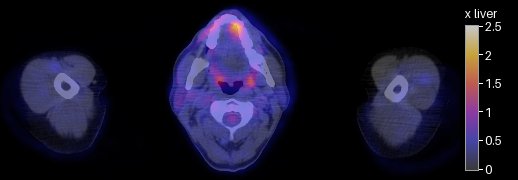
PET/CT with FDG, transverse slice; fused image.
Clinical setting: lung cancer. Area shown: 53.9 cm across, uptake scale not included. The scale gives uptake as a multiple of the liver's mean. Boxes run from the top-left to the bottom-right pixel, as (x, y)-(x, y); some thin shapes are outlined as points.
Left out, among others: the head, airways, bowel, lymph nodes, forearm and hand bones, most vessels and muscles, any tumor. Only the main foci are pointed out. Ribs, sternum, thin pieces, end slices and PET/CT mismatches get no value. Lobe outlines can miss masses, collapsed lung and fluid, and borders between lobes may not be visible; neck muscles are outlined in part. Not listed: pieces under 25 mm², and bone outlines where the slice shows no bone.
Level of the upper cervical spine.
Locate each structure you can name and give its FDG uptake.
Structures:
- Left humerus: (385, 76)-(407, 101); mean uptake 0.3 times the liver's
- Right humerus: (54, 73)-(78, 98); mean uptake 0.2 times the liver's
- Cervical vertebra: (211, 99)-(252, 136); mean uptake 0.6 times the liver's
Focal uptake at the level of the upper neck, over 4 cm in front of the spine, near the midline, at (230, 23)-(241, 33): peak uptake 2.0 times the liver's mean.